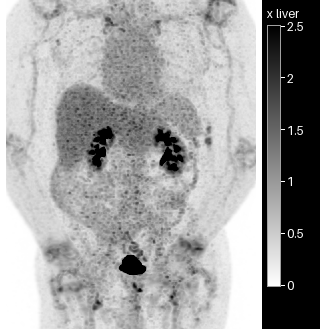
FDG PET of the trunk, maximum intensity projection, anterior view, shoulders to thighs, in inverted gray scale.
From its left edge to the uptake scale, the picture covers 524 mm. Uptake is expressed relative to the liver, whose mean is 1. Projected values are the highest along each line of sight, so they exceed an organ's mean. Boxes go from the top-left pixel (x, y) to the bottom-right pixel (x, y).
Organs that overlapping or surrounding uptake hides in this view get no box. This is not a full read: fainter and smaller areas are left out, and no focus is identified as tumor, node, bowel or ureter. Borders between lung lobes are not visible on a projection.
Visible uptake, head to foot:
- Liver: (53, 83) to (170, 175); projected value about 1.3 x the liver's mean
- Spleen: (155, 91) to (202, 142); projected value about 0.9 x the liver's mean
- Left kidney: (149, 121) to (190, 178); peak above 2.5 times the liver's mean, the top of the scale
- Right kidney: (81, 119) to (118, 175); peak above 2.5 times the liver's mean, the top of the scale
- Urinary bladder: (117, 251) to (147, 278); peak above 2.5 times the liver's mean, the top of the scale
There is a focus of increased uptake in the lower neck or upper chest, right of the midline (peak uptake 2.0 times the liver's mean), at (104, 16) to (117, 26). Focal uptake at the level of the lower neck or upper chest, 15 cm left of the midline, at (204, 11) to (212, 22): peak uptake 1.9 times the liver's mean.